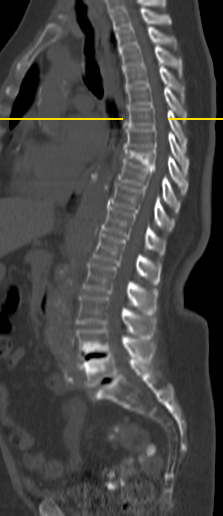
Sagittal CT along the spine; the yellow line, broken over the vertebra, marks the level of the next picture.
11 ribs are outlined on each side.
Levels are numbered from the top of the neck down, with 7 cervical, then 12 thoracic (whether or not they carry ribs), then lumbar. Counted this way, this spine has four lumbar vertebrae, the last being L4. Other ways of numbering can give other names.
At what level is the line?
Level: T6.
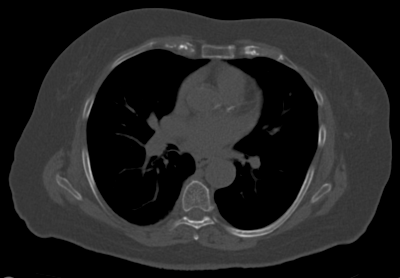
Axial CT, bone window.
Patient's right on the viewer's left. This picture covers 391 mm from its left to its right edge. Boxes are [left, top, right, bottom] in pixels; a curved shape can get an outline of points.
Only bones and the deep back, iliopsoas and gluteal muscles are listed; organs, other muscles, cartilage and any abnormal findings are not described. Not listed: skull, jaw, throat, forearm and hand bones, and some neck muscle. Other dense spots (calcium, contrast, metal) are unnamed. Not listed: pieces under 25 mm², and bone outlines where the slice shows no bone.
| Structure | Location |
|---|---|
| T6 | [183, 181, 209, 211] and [167, 217, 214, 229] |
| left rib 4 | [280, 56, 297, 69] |
| left rib 5 | [313, 89, 322, 105] |
| left rib 6 | [318, 126, 325, 146] |
| left rib 7 | outline 310,167 312,176 302,199 279,226 260,236 238,236 226,229 225,226 238,230 257,230 275,223 297,199 |
| right rib 4 | [110, 47, 143, 69] |
| right rib 5 | [83, 97, 92, 119] |
| right rib 6 | [83, 149, 103, 206] |
| sternum | [201, 45, 234, 57] |
| left scapula | [312, 184, 330, 201] |
| right scapula | [56, 176, 81, 199] |
| left paraspinal muscles | [201, 227, 231, 245] |
| right paraspinal muscles | [158, 226, 191, 242] |